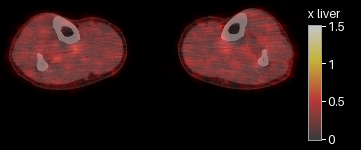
FDG PET/CT, axial view; PET fused with CT.
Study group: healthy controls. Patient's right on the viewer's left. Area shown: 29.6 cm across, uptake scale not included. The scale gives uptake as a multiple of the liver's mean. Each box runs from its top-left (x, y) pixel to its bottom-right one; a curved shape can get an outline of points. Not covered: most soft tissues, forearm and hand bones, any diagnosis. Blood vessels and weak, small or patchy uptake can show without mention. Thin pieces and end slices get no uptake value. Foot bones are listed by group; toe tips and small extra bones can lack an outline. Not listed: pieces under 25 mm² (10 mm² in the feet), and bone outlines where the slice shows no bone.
Lower legs.
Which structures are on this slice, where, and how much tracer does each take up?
On this slice:
- Left fibula: (258, 50) to (268, 66)
- Right fibula: (37, 54) to (47, 71)
- Left tibia: (221, 12) to (247, 41); about 0.1 x liver
- Right tibia: (52, 16) to (79, 43); about 0.1 x liver